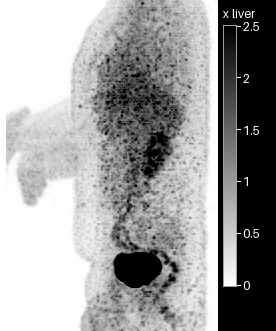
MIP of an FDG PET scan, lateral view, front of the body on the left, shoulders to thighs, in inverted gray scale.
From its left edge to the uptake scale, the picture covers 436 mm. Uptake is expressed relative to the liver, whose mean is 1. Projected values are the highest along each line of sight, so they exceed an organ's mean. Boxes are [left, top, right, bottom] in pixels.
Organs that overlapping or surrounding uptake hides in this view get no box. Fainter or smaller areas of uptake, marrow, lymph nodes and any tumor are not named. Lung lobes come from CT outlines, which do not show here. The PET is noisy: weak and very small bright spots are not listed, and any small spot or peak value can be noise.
Heart [93, 46, 153, 94]: peak above the display maximum of 2.5 x liver. Liver, [88, 71, 185, 157], around 1.7 on the scale as projected. Bladder, [112, 251, 162, 289], peak above the display maximum of 2.5 x liver. The kidney region is at [132, 125, 177, 183], peak above the display maximum of 2.5 x liver.
Further increased uptake at [170, 261, 178, 272] and [167, 274, 175, 282] (brightest of these: peak above the display maximum of 2.5 x liver) lies outside the named organs, though on this projection it may overlap them. There is also increased uptake at [128, 249, 169, 264] on this projection (peak above the display maximum of 2.5 x liver).